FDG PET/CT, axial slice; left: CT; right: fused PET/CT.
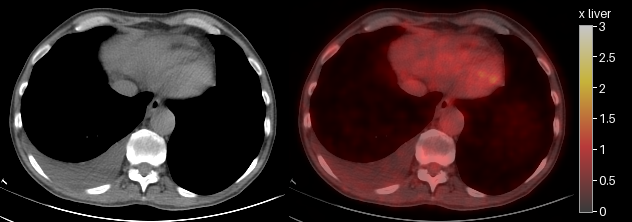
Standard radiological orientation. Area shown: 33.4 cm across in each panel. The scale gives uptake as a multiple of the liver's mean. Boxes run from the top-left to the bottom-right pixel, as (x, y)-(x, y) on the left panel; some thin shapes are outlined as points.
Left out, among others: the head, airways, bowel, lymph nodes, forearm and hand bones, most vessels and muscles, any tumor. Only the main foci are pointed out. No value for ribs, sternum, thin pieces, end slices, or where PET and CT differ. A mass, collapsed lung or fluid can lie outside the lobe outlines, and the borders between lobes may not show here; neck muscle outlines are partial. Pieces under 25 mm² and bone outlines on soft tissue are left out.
Lower chest and upper abdomen.
Liver at (103, 40)-(133, 70). Left lower lobe, (168, 76)-(264, 194), mean uptake 0.3 times the liver's. The right lower lobe is at (22, 44)-(151, 162), mean uptake 0.2 times the liver's. Right middle lobe at (52, 27)-(112, 49). The left upper lobe is at (210, 35)-(256, 81), mean uptake 0.2 times the liver's. Myocardium: (177, 60)-(215, 94). Right ventricle: (150, 48)-(195, 77). Aorta, (150, 108)-(174, 134), mean uptake 0.7 times the liver's. The inferior vena cava is at (114, 80)-(136, 95), mean uptake 0.8 times the liver's. Left deep back muscles, (147, 184)-(184, 204), mean uptake 0.5 times the liver's. Right deep back muscles, (106, 183)-(139, 199), mean uptake 0.4 times the liver's. Vertebrae (parts of two levels) at (130, 130)-(165, 144) and (127, 147)-(164, 165) and (129, 173)-(156, 190). Right ribs at (32, 51)-(42, 62) and (19, 82)-(27, 95) and (15, 114)-(21, 127) and (29, 156)-(46, 177) and (87, 184)-(110, 194). Left ribs: (249, 58)-(261, 74) and (262, 91)-(269, 104) and (265, 119)-(269, 133) and (237, 159)-(256, 181) and (178, 188)-(195, 196).